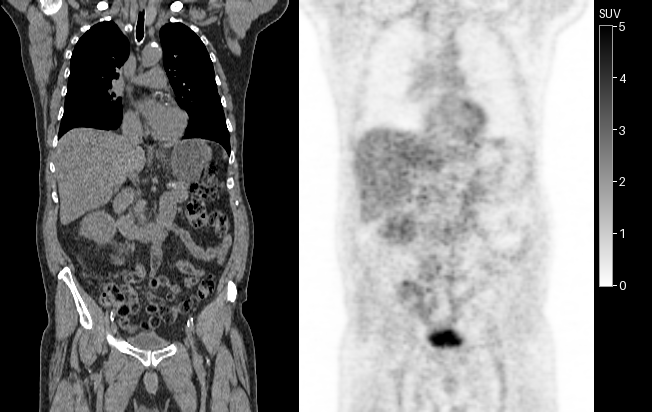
[18F]FDG PET/CT, coronal view; CT on the left, PET in inverted gray scale on the right.
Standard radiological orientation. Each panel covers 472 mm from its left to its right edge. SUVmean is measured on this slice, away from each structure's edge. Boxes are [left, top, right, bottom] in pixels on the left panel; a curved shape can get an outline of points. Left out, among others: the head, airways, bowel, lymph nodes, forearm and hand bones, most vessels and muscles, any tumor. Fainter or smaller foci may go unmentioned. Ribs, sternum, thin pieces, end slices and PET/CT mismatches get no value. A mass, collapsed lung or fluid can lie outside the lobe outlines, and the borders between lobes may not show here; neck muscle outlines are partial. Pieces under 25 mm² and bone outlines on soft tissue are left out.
The plane lies in the middle of the trunk.
[{"structure": "bladder", "location": "[127, 331, 168, 349]", "uptake": "peak above the display maximum of SUV 5"}, {"structure": "right kidney", "location": "[80, 210, 114, 242]", "uptake": "mean SUV 2.3, similar to the liver"}, {"structure": "liver", "location": "[54, 129, 145, 224] and [161, 144, 171, 147]", "uptake": "mean SUV 2.1"}, {"structure": "lower lobe of the left lung", "location": "[183, 109, 229, 154]", "uptake": "mean SUV 0.4, well below the liver"}, {"structure": "lower lobe of the right lung", "location": "[58, 105, 121, 138]", "uptake": "mean SUV 0.3, well below the liver"}, {"structure": "middle lobe of the right lung", "location": "[65, 86, 121, 109]", "uptake": "mean SUV 0.4, well below the liver"}, {"structure": "upper lobe of the left lung", "location": "[159, 22, 220, 124]", "uptake": "mean SUV 0.4, well below the liver"}, {"structure": "upper lobe of the right lung", "location": "[68, 22, 128, 91]", "uptake": "mean SUV 0.4, well below the liver"}, {"structure": "pancreas", "location": "[171, 182, 187, 199] and [131, 199, 144, 220]", "uptake": "mean SUV 1.9, similar to the liver"}, {"structure": "stomach with its contents", "location": "[169, 139, 211, 183] and [160, 154, 163, 158]", "uptake": "mean SUV 1.1, below the liver"}, {"structure": "left lobe of the thyroid", "location": "[145, 0, 155, 25]", "uptake": "mean SUV 1.2, below the liver"}, {"structure": "right lobe of the thyroid", "location": "[130, 7, 136, 21]"}, {"structure": "heart muscle", "location": "outline 167,103 175,103 189,114 189,126 179,138 161,139 154,136 152,132 153,127 157,133 162,135 172,135 179,130 182,124 182,116 175,109 166,106", "uptake": "mean SUV 2.0, similar to the liver"}, {"structure": "left atrium", "location": "[138, 99, 163, 126]", "uptake": "mean SUV 1.7, below the liver"}, {"structure": "right atrium", "location": "[123, 109, 142, 132]", "uptake": "mean SUV 1.6, below the liver"}, {"structure": "left ventricle", "location": "[154, 107, 181, 134]", "uptake": "mean SUV 1.9, similar to the liver"}, {"structure": "aorta", "location": "[141, 47, 161, 66] and [143, 94, 148, 98]", "uptake": "mean SUV 1.6, below the liver"}, {"structure": "left external iliac or femoral artery", "location": "[188, 316, 194, 332]"}, {"structure": "right iliac artery", "location": "[110, 309, 114, 319]"}, {"structure": "left external iliac or femoral vein", "location": "outline 187,326 193,337 196,355 198,356 196,359 192,357 190,341 188,340 187,333 185,332 185,328"}, {"structure": "right external iliac or femoral vein", "location": "[110, 322, 116, 334]"}, {"structure": "IVC", "location": "[122, 122, 142, 153] and [129, 167, 135, 179]", "uptake": "mean SUV 1.7, below the liver"}, {"structure": "portal or splenic vein", "location": "[166, 184, 170, 186]"}, {"structure": "pulmonary artery", "location": "[133, 67, 166, 87]", "uptake": "mean SUV 1.7, below the liver"}, {"structure": "right gluteus medius", "location": "[56, 290, 64, 325]", "uptake": "mean SUV 1.1"}, {"structure": "right gluteus minimus", "location": "[63, 285, 76, 325]", "uptake": "mean SUV 1.0"}, {"structure": "left iliopsoas muscle", "location": "[197, 292, 226, 353]", "uptake": "mean SUV 0.9"}, {"structure": "right iliopsoas muscle", "location": "outline 77,287 92,298 107,318 107,330 97,342 92,329 93,320 80,297 and [79, 345, 97, 364]", "uptake": "mean SUV 1.0"}, {"structure": "left pubis", "location": "[152, 345, 175, 364]", "uptake": "mean SUV 1.2"}, {"structure": "left iliac bone", "location": "[228, 281, 235, 301]", "uptake": "mean SUV 0.9"}, {"structure": "right iliac bone", "location": "outline 65,266 69,270 72,282 89,315 91,322 89,329 86,329 80,323 79,311 70,288 62,278 58,278 58,273", "uptake": "mean SUV 1.1"}, {"structure": "right pubis", "location": "outline 108,335 114,339 115,343 125,341 140,350 147,350 149,352 149,364 146,366 133,355 121,351 108,340", "uptake": "mean SUV 1.3"}, {"structure": "left clavicle", "location": "[171, 2, 181, 10]", "uptake": "mean SUV 0.5"}, {"structure": "right clavicle", "location": "[97, 2, 106, 10]"}, {"structure": "right humerus", "location": "[40, 0, 61, 14]", "uptake": "mean SUV 0.9"}, {"structure": "right ribs", "location": "[100, 17, 109, 21] and [82, 26, 89, 31] and [71, 37, 76, 44] and [65, 51, 70, 59] and [65, 69, 68, 78] and [62, 86, 65, 96] and [58, 107, 62, 119] and [52, 135, 56, 145] and [49, 163, 53, 171] and [51, 191, 57, 201]"}, {"structure": "left ribs", "location": "[171, 19, 181, 21] and [190, 26, 196, 31] and [201, 36, 207, 44] and [210, 52, 215, 61] and [215, 77, 219, 85] and [221, 97, 225, 106] and [226, 120, 231, 132] and [229, 152, 232, 162] and [227, 178, 232, 186]"}]
Increased uptake in or close to the bladder lies at [131, 330, 160, 345]; peak above the display maximum of SUV 5.